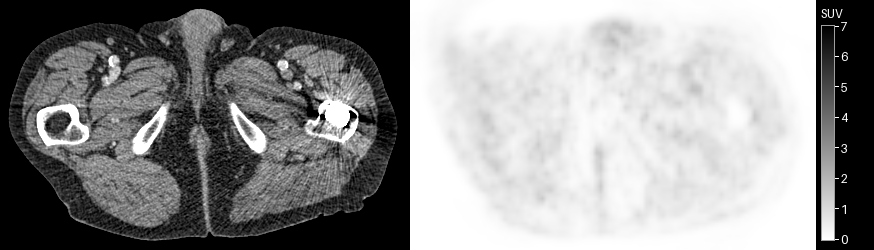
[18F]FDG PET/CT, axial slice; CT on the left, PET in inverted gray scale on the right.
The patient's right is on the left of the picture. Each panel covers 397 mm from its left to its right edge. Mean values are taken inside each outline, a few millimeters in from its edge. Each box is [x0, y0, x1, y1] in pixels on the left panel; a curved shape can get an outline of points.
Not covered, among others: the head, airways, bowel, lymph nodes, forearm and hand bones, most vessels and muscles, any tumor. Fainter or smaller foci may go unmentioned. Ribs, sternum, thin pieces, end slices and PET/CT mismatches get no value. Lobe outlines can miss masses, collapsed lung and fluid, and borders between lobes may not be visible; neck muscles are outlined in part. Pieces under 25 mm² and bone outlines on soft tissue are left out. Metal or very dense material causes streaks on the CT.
Pelvis.
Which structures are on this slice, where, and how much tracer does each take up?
Outlined structures:
Left gluteus maximus: [234, 157, 347, 219]; SUVmean 0.6
Right gluteus maximus: [68, 155, 176, 222]; SUVmean 0.7
Left inferior pubic (ischiopubic) ramus and ischium: [230, 103, 266, 153]; SUVmean 0.8
Right inferior pubic (ischiopubic) ramus and ischium: [133, 104, 167, 153]; SUVmean 0.8
Left femur: [306, 99, 357, 143]; SUVmean 0.4
Right femur: [36, 104, 88, 145]; SUVmean 0.8